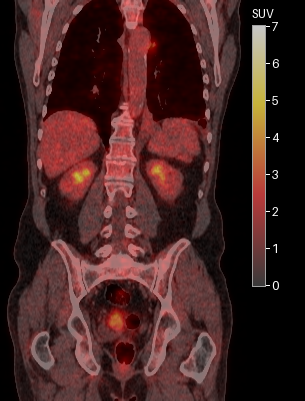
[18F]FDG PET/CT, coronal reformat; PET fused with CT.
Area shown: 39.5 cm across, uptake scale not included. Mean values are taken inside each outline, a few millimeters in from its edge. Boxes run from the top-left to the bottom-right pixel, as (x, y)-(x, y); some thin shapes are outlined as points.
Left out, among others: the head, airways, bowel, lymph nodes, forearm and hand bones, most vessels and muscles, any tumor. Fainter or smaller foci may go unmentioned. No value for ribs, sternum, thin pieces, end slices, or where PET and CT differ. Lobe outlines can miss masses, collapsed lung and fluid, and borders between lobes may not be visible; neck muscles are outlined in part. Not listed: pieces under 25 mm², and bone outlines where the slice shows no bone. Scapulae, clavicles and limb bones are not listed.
The plane lies in the back part of the trunk.
Left kidney (146, 159)-(184, 200): SUVmean about 2.4. Right kidney, (57, 161)-(97, 201), SUVmean about 2.7. The liver is at (40, 111)-(99, 179), SUVmean about 1.9. The left lower lobe is at (146, 43)-(206, 126) and (146, 51)-(153, 65), SUVmean about 0.6. The right lower lobe is at (45, 49)-(120, 149), SUVmean about 0.6. Left upper lobe, (144, 0)-(199, 57), SUVmean about 0.6. Right upper lobe (55, 0)-(125, 66): SUVmean about 0.5. Spleen, (149, 118)-(201, 160), SUVmean about 1.6. The aorta is at (128, 26)-(148, 117), SUVmean about 1.6. The right gluteus maximus is at (19, 292)-(28, 321), SUVmean about 0.6. Left gluteus medius, (177, 247)-(219, 329), SUVmean about 0.8. Right gluteus medius (24, 247)-(61, 333): SUVmean about 0.6. Left gluteus minimus at (179, 304)-(193, 329). Left psoas (136, 172)-(158, 237): SUVmean about 0.7. Right psoas, (78, 171)-(102, 243), SUVmean about 0.7. Left hip bone outline (181, 238) (186, 238) (189, 243) (182, 249) (176, 260) (170, 279) (170, 306) (178, 319) (179, 331) (165, 345) (163, 359) (156, 370) (146, 376) (144, 365) (147, 363) (152, 351) (152, 339) (161, 310) (161, 302) (152, 291) (157, 282) (158, 262) (160, 259) (166, 258) (169, 249): SUVmean about 1.1. Right hip bone outline (53, 240) (64, 242) (72, 256) (78, 259) (80, 278) (86, 293) (80, 298) (77, 306) (88, 328) (93, 359) (99, 365) (97, 374) (89, 374) (75, 355) (76, 341) (67, 327) (68, 317) (73, 308) (70, 301) (68, 274) (61, 255) (51, 244): SUVmean about 1.1. The sacrum is at (81, 259)-(156, 291), SUVmean about 1.3. Vertebrae (parts of 11 levels), (120, 0)-(141, 8) and (123, 11)-(138, 23) and (127, 24)-(134, 27) and (120, 107)-(125, 108) and (113, 112)-(131, 121) and (110, 122)-(134, 140) and (106, 141)-(135, 160) and (105, 161)-(134, 181) and (105, 182)-(132, 200) and (103, 206)-(110, 216) and (126, 206)-(135, 216) and (101, 225)-(110, 237) and (125, 225)-(138, 237) and (128, 244)-(143, 256) and (95, 245)-(111, 256) and (109, 253)-(130, 259), SUVmean about 1.8. The right ribs are at (73, 6)-(80, 14) and (62, 24)-(67, 33) and (56, 41)-(60, 50) and (52, 58)-(55, 66) and (48, 71)-(53, 80) and (46, 86)-(50, 95) and (42, 105)-(45, 117) and (38, 129)-(41, 140) and (37, 159)-(41, 170) and (40, 189)-(44, 196). Left ribs: (178, 6)-(184, 12) and (191, 24)-(195, 35) and (197, 43)-(200, 51) and (201, 60)-(205, 66) and (202, 75)-(207, 83) and (204, 90)-(207, 100) and (205, 109)-(209, 119) and (207, 133)-(211, 143) and (204, 163)-(208, 171) and (199, 189)-(201, 198).
Increased uptake in or close to the left kidney lies at (154, 167)-(158, 171); peak SUV 4.5 in this picture. On PET there is increased uptake at (74, 172)-(82, 181) and (83, 171)-(88, 175), in or next to the right kidney (brightest of these: peak SUV 5.3 in this picture).
A focus of increased uptake lies in the chest, left of the midline, next to the aorta and the left lower lobe, at (150, 43)-(154, 48); peak SUV 3.0 in this picture.